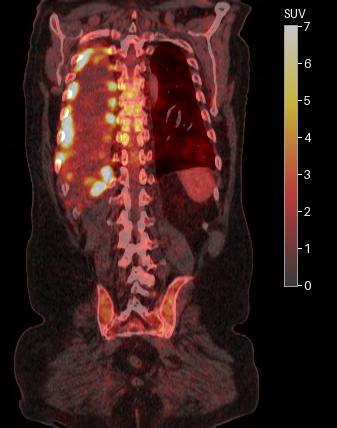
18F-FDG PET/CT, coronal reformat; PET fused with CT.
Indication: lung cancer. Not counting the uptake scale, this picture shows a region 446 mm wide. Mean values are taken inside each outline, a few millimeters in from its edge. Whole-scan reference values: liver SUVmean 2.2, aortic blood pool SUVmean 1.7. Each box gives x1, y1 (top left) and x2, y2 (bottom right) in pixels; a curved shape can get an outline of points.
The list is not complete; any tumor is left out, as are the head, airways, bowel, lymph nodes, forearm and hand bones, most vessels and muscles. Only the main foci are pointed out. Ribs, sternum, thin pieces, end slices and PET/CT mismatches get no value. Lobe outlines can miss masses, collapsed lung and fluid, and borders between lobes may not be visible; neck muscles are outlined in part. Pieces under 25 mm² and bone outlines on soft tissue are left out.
The plane lies in the back part of the trunk.
[{"structure": "left lower lobe", "location": "x1=150 y1=45 x2=213 y2=177", "uptake": "SUVmean 1.0, below the liver"}, {"structure": "left upper lobe", "location": "x1=164 y1=43 x2=178 y2=50"}, {"structure": "spleen", "location": "x1=176 y1=167 x2=213 y2=202", "uptake": "SUVmean 2.2, similar to the liver"}, {"structure": "aorta", "location": "x1=148 y1=73 x2=157 y2=102"}, {"structure": "left deep back muscles", "location": "x1=136 y1=11 x2=152 y2=35 and x1=156 y1=267 x2=167 y2=275", "uptake": "SUVmean 1.0"}, {"structure": "right deep back muscles", "location": "x1=97 y1=252 x2=127 y2=307 and x1=109 y1=13 x2=130 y2=37", "uptake": "SUVmean 0.7"}, {"structure": "left gluteus maximus", "location": "x1=153 y1=306 x2=232 y2=412", "uptake": "SUVmean 0.6"}, {"structure": "right gluteus maximus", "location": "x1=47 y1=298 x2=121 y2=412", "uptake": "SUVmean 0.5"}, {"structure": "left gluteus medius", "location": "x1=178 y1=285 x2=196 y2=312", "uptake": "SUVmean 0.9"}, {"structure": "left ilium", "location": "x1=159 y1=276 x2=190 y2=337", "uptake": "SUVmean 2.9"}, {"structure": "right ilium", "location": "x1=96 y1=285 x2=113 y2=329", "uptake": "SUVmean 2.9"}, {"structure": "sacrum", "location": "x1=104 y1=297 x2=163 y2=339", "uptake": "SUVmean 2.2"}, {"structure": "left scapula", "location": "outline 221,2 227,4 228,7 215,31 208,39 215,62 216,114 213,115 210,109 214,97 215,84 207,39 204,35 192,37 187,33 187,30 192,32 196,30 200,34 204,34 216,16 216,4", "uptake": "SUVmean 1.1"}, {"structure": "right scapula", "location": "outline 53,13 58,21 61,33 65,34 67,38 77,36 81,30 83,36 92,36 93,38 88,40 79,40 79,37 71,40 69,38 68,40 66,38 62,39 62,63 59,68 59,83 57,82 56,71 62,56 60,39 50,27 49,21", "uptake": "SUVmean 1.6"}, {"structure": "vertebrae (parts of 16 levels)", "location": "x1=131 y1=11 x2=135 y2=18 and x1=129 y1=23 x2=135 y2=33 and x1=112 y1=30 x2=118 y2=38 and x1=120 y1=32 x2=152 y2=46 and x1=117 y1=45 x2=128 y2=57 and x1=134 y1=45 x2=142 y2=57 and x1=120 y1=64 x2=127 y2=80 and x1=133 y1=66 x2=139 y2=82 and x1=121 y1=83 x2=142 y2=100 and x1=121 y1=101 x2=142 y2=115 and x1=122 y1=118 x2=130 y2=130 and x1=133 y1=118 x2=144 y2=132 and x1=122 y1=133 x2=128 y2=145 and x1=137 y1=133 x2=142 y2=145 and x1=121 y1=150 x2=127 y2=164 and x1=139 y1=150 x2=144 y2=162 and x1=118 y1=167 x2=128 y2=185 and x1=139 y1=169 x2=146 y2=183 and x1=109 y1=188 x2=130 y2=211 and x1=139 y1=188 x2=151 y2=205 and x1=117 y1=210 x2=131 y2=245 and x1=137 y1=210 x2=155 y2=239 and x1=125 y1=214 x2=127 y2=217 and x1=107 y1=220 x2=111 y2=224 and x1=117 y1=231 x2=123 y2=247 and x1=122 y1=233 x2=158 y2=266 and x1=147 y1=255 x2=155 y2=267 and x1=117 y1=259 x2=121 y2=266 and x1=161 y1=261 x2=164 y2=264 and x1=128 y1=267 x2=151 y2=284 and x1=152 y1=276 x2=153 y2=282 and x1=131 y1=282 x2=147 y2=296", "uptake": "SUVmean 2.3 outside the foci"}, {"structure": "right ribs", "location": "outline 98,30 107,30 108,33 107,35 101,35 100,37 89,38 80,44 81,39 84,38 87,34 90,34 91,32 97,32 and x1=108 y1=45 x2=116 y2=53 and x1=71 y1=54 x2=81 y2=65 and x1=115 y1=60 x2=120 y2=70 and x1=65 y1=73 x2=74 y2=83 and x1=117 y1=79 x2=121 y2=89 and x1=62 y1=90 x2=70 y2=100 and x1=118 y1=98 x2=121 y2=106 and x1=60 y1=109 x2=67 y2=119 and x1=117 y1=113 x2=121 y2=123 and x1=57 y1=131 x2=63 y2=142 and x1=116 y1=131 x2=120 y2=142 and x1=113 y1=154 x2=118 y2=160 and x1=54 y1=160 x2=59 y2=172 and x1=107 y1=178 x2=115 y2=187 and x1=62 y1=182 x2=67 y2=194 and x1=73 y1=208 x2=79 y2=217"}, {"structure": "left ribs", "location": "outline 156,34 157,36 159,34 163,34 168,39 180,39 181,41 185,41 192,52 189,52 182,46 179,46 170,40 159,40 157,37 154,37 and x1=146 y1=47 x2=151 y2=53 and x1=187 y1=58 x2=196 y2=68 and x1=139 y1=62 x2=144 y2=70 and x1=192 y1=75 x2=200 y2=83 and x1=140 y1=79 x2=143 y2=87 and x1=195 y1=92 x2=204 y2=102 and x1=201 y1=111 x2=210 y2=123 and x1=142 y1=113 x2=146 y2=123 and x1=207 y1=130 x2=215 y2=142 and x1=143 y1=130 x2=148 y2=140 and x1=146 y1=150 x2=150 y2=160 and x1=216 y1=156 x2=220 y2=168 and x1=148 y1=175 x2=153 y2=183 and x1=214 y1=188 x2=217 y2=198 and x1=202 y1=223 x2=207 y2=228"}]
An area of increased uptake lies in the chest, right of the midline, covering x1=59 y1=81 x2=78 y2=147; peak above SUV 7, the top of the scale. An area of increased uptake lies in the chest, right of the midline, next to a right rib, covering x1=73 y1=47 x2=111 y2=72; peak above SUV 7, the top of the scale. An area of increased uptake lies in the chest, right of the midline, covering x1=104 y1=81 x2=129 y2=144; peak above SUV 7, the top of the scale. There is a focus of increased uptake in the lower chest or upper abdomen, right of the midline, next to a right rib (peak above SUV 7, the top of the scale), at x1=55 y1=152 x2=68 y2=164. Focal uptake in the spine, at x1=135 y1=109 x2=139 y2=114: peak SUV 5.2 in this picture. A focus of increased uptake lies in the spine, at x1=123 y1=92 x2=133 y2=97; peak SUV 5.0 in this picture.
There is also increased uptake at x1=85 y1=178 x2=92 y2=183 (peak SUV 4.4 in this picture), outside the named organs. Uptake is also increased at x1=90 y1=165 x2=113 y2=196 (peak above SUV 7, the top of the scale).